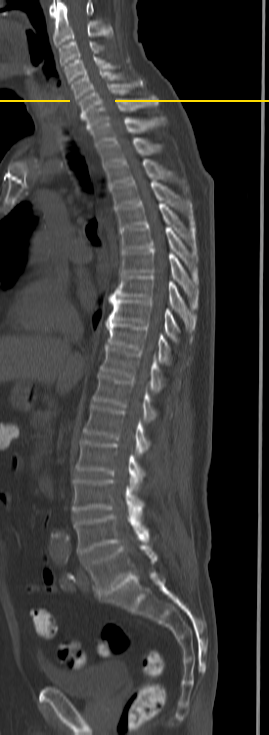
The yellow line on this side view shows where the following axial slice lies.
Level: C6.
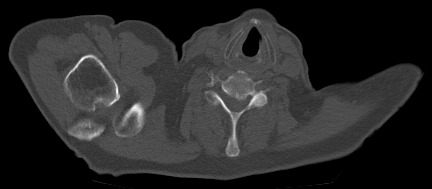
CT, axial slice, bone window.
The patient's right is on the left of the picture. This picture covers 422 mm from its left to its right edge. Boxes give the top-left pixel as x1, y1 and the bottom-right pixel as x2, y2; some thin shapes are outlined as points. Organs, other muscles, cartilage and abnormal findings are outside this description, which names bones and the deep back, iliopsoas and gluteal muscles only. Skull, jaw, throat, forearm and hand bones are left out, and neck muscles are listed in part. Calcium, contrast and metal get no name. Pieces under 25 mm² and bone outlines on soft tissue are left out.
| Structure | Location |
|---|---|
| C6 | x1=208 y1=74 x2=269 y2=99 and x1=247 y1=101 x2=266 y2=108 |
| part of C7 | outline 207,91 215,92 231,112 244,109 235,123 236,147 240,151 236,156 228,156 225,151 233,131 230,114 223,105 210,104 205,97 and x1=250 y1=94 x2=266 y2=102 |
| right clavicle | x1=114 y1=100 x2=147 y2=136 |
| right humerus | x1=63 y1=54 x2=119 y2=113 |
| right scapula | x1=70 y1=117 x2=103 y2=140 |
| left paraspinal muscles (part) | x1=242 y1=111 x2=270 y2=145 |
| right paraspinal muscles (part) | x1=193 y1=109 x2=223 y2=144 |